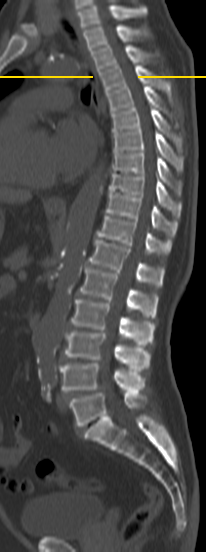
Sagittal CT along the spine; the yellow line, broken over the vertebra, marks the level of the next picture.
Level: T4.
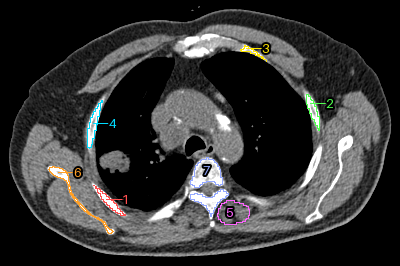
CT, axial slice, soft-tissue window.
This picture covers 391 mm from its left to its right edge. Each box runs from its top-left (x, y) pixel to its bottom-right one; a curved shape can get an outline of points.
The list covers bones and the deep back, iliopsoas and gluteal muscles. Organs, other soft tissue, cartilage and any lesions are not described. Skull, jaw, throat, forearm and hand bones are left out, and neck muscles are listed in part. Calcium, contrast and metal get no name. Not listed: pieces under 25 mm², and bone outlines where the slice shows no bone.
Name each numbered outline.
1: right 4th rib
2: left 3rd rib
3: left 2nd rib
4: right 3rd rib
5: left deep back muscles
6: right scapula
7: T4 vertebra
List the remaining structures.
Left 4th rib: (300, 148) to (320, 187)
Right 5th rib: (154, 186) to (190, 218)
Sternum: (179, 36) to (209, 56)
Left scapula: outline (346, 136) (351, 136) (352, 142) (341, 154) (340, 174) (319, 204) (318, 210) (321, 215) (307, 221) (307, 217) (316, 209) (321, 196) (338, 173) (340, 167) (338, 144)
Right deep back muscles: (175, 205) to (206, 228)